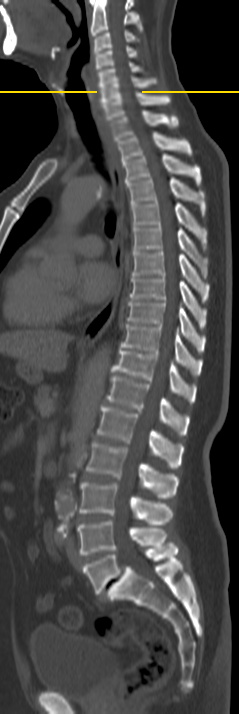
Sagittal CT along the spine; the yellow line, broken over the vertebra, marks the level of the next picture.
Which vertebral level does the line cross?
The line runs through the body of C6.
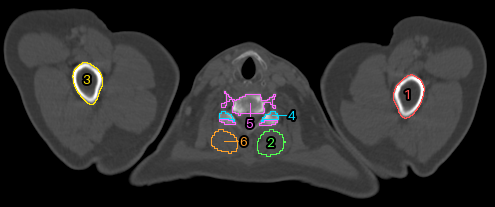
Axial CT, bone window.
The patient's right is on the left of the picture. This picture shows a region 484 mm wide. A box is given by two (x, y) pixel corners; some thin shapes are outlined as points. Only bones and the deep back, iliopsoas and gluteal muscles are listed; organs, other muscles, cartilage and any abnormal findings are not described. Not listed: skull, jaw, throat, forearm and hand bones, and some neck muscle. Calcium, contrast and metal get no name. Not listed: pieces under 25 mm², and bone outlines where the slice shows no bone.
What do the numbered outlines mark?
1: left humerus
2: left deep back muscles (part)
3: right humerus
4: C7 vertebra
5: C6 vertebra
6: right deep back muscles (part)